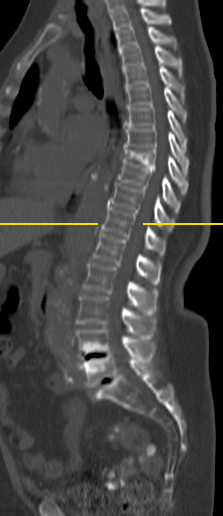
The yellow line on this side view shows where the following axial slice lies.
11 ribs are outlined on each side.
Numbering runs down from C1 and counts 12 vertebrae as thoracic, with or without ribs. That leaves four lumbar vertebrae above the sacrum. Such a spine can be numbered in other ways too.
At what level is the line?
Level: T11.
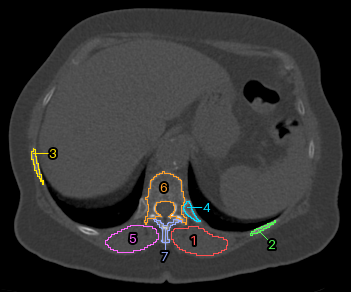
CT, axial slice, bone window.
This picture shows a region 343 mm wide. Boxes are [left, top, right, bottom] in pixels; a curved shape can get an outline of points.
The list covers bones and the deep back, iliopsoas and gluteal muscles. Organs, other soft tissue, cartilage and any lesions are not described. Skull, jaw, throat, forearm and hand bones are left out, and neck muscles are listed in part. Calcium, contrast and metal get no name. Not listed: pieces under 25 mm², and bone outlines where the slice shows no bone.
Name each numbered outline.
1: left deep back muscles
2: left 10th rib
3: right 9th rib
4: left 11th rib
5: right deep back muscles
6: T11 vertebra
7: T10 vertebra
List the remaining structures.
Left 8th rib: [298, 102, 304, 115]
Left 9th rib: [308, 142, 313, 158]
Right 8th rib: [44, 88, 53, 105]
Right 10th rib: [79, 226, 98, 235]
Right 11th rib: [138, 199, 145, 215]